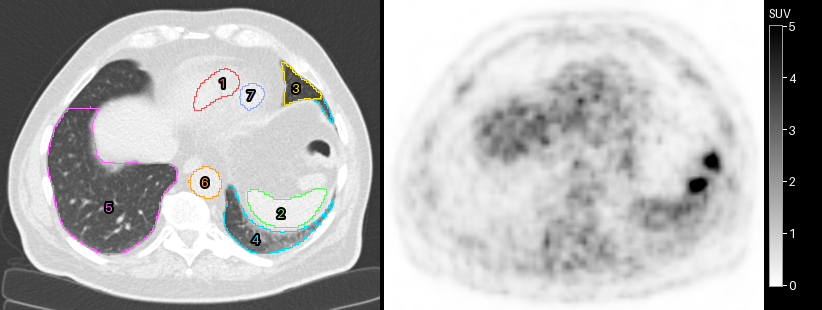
[18F]FDG PET/CT, transverse slice (lung window); left: CT; right: PET, darker meaning more uptake.
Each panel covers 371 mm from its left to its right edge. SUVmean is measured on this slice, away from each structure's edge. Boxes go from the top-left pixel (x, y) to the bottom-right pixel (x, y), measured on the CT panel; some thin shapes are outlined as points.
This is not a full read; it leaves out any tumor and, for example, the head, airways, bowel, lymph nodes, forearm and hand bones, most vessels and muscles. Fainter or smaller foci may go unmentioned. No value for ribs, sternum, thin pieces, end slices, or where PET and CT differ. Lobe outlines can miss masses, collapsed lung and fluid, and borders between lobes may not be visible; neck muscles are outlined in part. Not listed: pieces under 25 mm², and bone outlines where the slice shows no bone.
Level of the lung bases and upper abdomen.
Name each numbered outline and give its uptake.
1: right ventricle
2: spleen, SUVmean about 2.2
3: left upper lobe, SUVmean about 0.4
4: left lower lobe, SUVmean about 1.0
5: right lower lobe, SUVmean about 0.6
6: aorta, SUVmean about 1.5
7: myocardium
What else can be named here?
Liver: (96, 102) to (172, 155) and (185, 88) to (199, 108); SUVmean about 2.4
Right middle lobe: (68, 59) to (153, 107); SUVmean about 0.4
Inferior vena cava: (145, 137) to (178, 161); SUVmean about 1.5
Left deep back muscles: (196, 254) to (250, 279); SUVmean about 1.2
Right deep back muscles: (131, 254) to (183, 276); SUVmean about 1.5
Sternum: (189, 33) to (205, 38)
Vertebrae (parts of two levels): outline (180, 192) (187, 192) (203, 200) (209, 211) (209, 218) (203, 223) (206, 226) (204, 233) (226, 253) (226, 258) (214, 253) (206, 244) (196, 244) (200, 235) (196, 226) (204, 216) (197, 203) (186, 196) (174, 198) and (180, 226) to (195, 227) and (165, 234) to (183, 245) and outline (165, 243) (185, 249) (192, 249) (199, 245) (206, 245) (207, 247) (200, 250) (188, 264) (184, 256) (165, 247)
Right ribs: (63, 69) to (93, 104) and (40, 126) to (50, 155) and (43, 177) to (52, 204) and (139, 228) to (167, 255) and (70, 239) to (107, 262)
Left ribs: (296, 63) to (321, 88) and (336, 116) to (347, 144) and (337, 166) to (346, 190) and (301, 214) to (332, 248) and outline (213, 225) (245, 253) (267, 260) (269, 264) (256, 264) (229, 254) (210, 234)
There is a focus of increased uptake in the lower chest or upper abdomen, left of the midline (peak over SUV 5, where the scale ends), at (321, 154) to (333, 167).
Further areas of uptake in the abdomen or pelvis: (306, 178) to (322, 191); peak over SUV 5, where the scale ends.